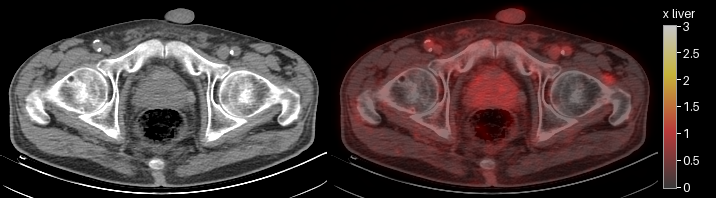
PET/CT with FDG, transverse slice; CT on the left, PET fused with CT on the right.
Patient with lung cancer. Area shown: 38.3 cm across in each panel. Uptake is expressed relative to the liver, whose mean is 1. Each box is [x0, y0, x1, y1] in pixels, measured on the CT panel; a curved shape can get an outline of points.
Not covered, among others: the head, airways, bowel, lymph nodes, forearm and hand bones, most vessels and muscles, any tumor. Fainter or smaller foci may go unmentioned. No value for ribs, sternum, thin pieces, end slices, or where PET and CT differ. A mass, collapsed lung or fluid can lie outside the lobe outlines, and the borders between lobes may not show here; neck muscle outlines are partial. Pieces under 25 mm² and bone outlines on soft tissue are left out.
Pelvis.
[{"structure": "urinary bladder", "location": "[149, 69, 156, 77]"}, {"structure": "left femoral artery", "location": "[230, 46, 240, 55]"}, {"structure": "right femoral artery", "location": "[92, 40, 101, 50]"}, {"structure": "left femoral vein", "location": "[216, 46, 229, 59]"}, {"structure": "right femoral vein", "location": "[102, 45, 110, 53]"}, {"structure": "left gluteus maximus", "location": "outline 294,127 299,129 297,138 282,149 197,173 179,173 179,167 194,157", "uptake": "mean uptake 0.3 times the liver's"}, {"structure": "right gluteus maximus", "location": "outline 26,123 65,133 121,154 134,164 134,170 125,174 90,159 43,150 25,134 23,128", "uptake": "mean uptake 0.3 times the liver's"}, {"structure": "right gluteus medius", "location": "[18, 82, 28, 102]"}, {"structure": "left iliopsoas", "location": "[240, 52, 265, 68]", "uptake": "mean uptake 0.2 times the liver's"}, {"structure": "right iliopsoas", "location": "[65, 48, 91, 61]", "uptake": "mean uptake 0.3 times the liver's"}, {"structure": "left hip bone", "location": "outline 171,42 182,43 202,58 229,67 231,71 214,82 212,98 217,104 222,104 243,117 246,121 244,123 214,140 205,140 209,118 206,93 208,79 204,74 192,74 182,58 167,55 165,48", "uptake": "mean uptake 0.3 times the liver's"}, {"structure": "right hip bone", "location": "outline 148,41 158,41 161,45 159,52 148,56 136,70 124,71 118,78 119,134 113,138 79,117 82,112 91,111 109,102 112,97 113,85 110,78 96,66 102,60 117,59", "uptake": "mean uptake 0.4 times the liver's"}, {"structure": "coccyx or lowest sacrum", "location": "[149, 160, 163, 168]"}, {"structure": "left femur", "location": "[219, 70, 299, 123]", "uptake": "mean uptake 0.1 times the liver's"}, {"structure": "right femur", "location": "[27, 67, 107, 122]", "uptake": "mean uptake 0.2 times the liver's"}]